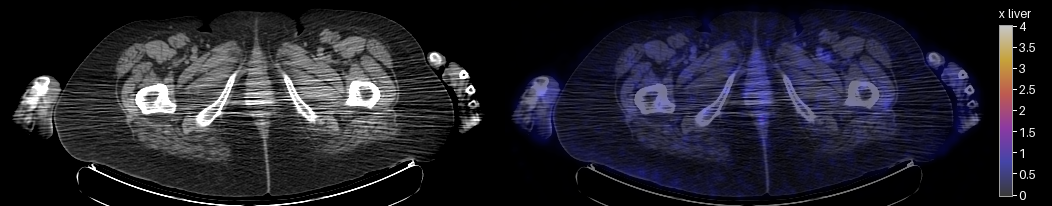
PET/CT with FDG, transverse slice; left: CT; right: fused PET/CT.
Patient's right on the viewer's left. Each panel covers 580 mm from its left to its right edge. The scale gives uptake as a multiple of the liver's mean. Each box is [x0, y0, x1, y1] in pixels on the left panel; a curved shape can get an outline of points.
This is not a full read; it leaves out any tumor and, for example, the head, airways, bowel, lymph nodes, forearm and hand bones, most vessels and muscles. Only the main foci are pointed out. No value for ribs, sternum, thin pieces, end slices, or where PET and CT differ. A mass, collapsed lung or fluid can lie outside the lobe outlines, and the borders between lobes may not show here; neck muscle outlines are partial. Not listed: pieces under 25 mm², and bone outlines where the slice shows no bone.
Pelvis.
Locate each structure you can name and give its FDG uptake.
Left gluteus maximus, [325, 116, 392, 153], mean uptake 0.2 times the liver's. Right gluteus maximus, [135, 121, 226, 159], mean uptake 0.2 times the liver's. The left inferior pubic (ischiopubic) ramus and ischium are at outline 283,74 291,81 301,100 314,112 316,116 314,122 310,122 298,112 290,99. Right inferior pubic (ischiopubic) ramus and ischium outline 234,73 233,83 220,113 209,124 198,125 196,116 220,96: mean uptake 0.4 times the liver's. Left femur, [346, 80, 380, 107], mean uptake 0.2 times the liver's. Right femur [135, 83, 175, 113]: mean uptake 0.3 times the liver's.